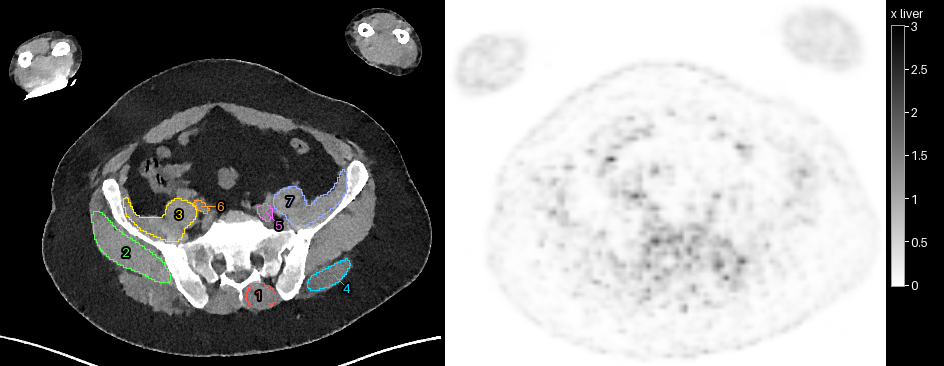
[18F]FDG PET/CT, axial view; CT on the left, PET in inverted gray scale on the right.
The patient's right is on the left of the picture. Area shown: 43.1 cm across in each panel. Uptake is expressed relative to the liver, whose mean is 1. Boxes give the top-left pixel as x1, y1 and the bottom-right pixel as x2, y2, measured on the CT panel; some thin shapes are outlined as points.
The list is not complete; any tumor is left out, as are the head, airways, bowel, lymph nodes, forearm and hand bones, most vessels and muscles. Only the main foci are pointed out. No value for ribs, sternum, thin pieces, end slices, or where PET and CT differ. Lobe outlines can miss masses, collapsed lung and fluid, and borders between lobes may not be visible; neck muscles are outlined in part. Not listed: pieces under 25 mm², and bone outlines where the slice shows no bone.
Pelvic level.
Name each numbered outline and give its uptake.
1: left paraspinal muscles, about 0.3 x liver
2: right gluteus medius, about 0.2 x liver
3: right iliopsoas muscle, about 0.2 x liver
4: left gluteus maximus, about 0.2 x liver
5: left iliac vein
6: right iliac vein
7: left iliopsoas muscle, about 0.2 x liver
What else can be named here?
Left iliac artery: x1=266 y1=194 x2=272 y2=201
Right iliac artery: x1=176 y1=189 x2=196 y2=199
Right paraspinal muscles: x1=210 y1=286 x2=236 y2=311; about 0.2 x liver
Right gluteus maximus: x1=117 y1=272 x2=178 y2=311; about 0.2 x liver
Left gluteus medius: x1=310 y1=183 x2=373 y2=265; about 0.2 x liver
Left iliac bone: outline 352,159 362,162 365,167 365,183 340,212 312,234 299,289 291,298 284,299 278,293 277,283 283,275 287,257 295,247 298,230 319,224 340,204 347,190 347,167; about 0.6 x liver
Right iliac bone: outline 108,177 117,182 120,203 128,221 152,239 176,247 180,259 187,263 203,288 206,298 202,307 192,304 177,289 163,254 118,223 103,192 103,182; about 0.4 x liver
Sacrum: x1=177 y1=219 x2=294 y2=301; about 0.7 x liver